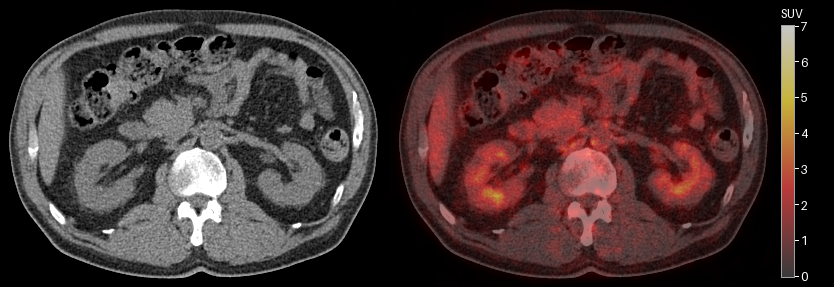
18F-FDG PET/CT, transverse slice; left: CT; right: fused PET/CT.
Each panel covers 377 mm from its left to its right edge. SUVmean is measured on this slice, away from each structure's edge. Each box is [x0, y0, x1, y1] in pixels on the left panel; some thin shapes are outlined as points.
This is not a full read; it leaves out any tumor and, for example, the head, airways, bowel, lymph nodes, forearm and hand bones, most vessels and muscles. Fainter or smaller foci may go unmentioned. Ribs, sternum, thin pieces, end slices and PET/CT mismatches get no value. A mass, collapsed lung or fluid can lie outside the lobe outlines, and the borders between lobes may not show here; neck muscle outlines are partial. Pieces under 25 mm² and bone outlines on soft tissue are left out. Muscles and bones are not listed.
Abdomen.
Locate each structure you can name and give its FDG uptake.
[{"structure": "left kidney", "location": "[257, 142, 323, 204]", "uptake": "SUVmean 2.2"}, {"structure": "right kidney", "location": "[74, 139, 133, 209]", "uptake": "SUVmean 2.4"}, {"structure": "liver", "location": "[39, 70, 65, 183]", "uptake": "SUVmean 1.8"}, {"structure": "pancreas", "location": "[145, 99, 192, 132]", "uptake": "SUVmean 2.1"}, {"structure": "aorta", "location": "[200, 127, 222, 149]", "uptake": "SUVmean 1.8"}, {"structure": "inferior vena cava", "location": "[165, 128, 186, 140]"}]